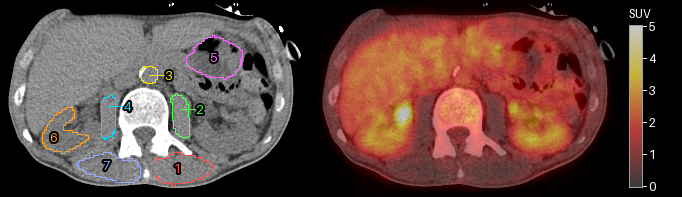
18F-FDG PET/CT, transverse slice; left: CT; right: fused PET/CT.
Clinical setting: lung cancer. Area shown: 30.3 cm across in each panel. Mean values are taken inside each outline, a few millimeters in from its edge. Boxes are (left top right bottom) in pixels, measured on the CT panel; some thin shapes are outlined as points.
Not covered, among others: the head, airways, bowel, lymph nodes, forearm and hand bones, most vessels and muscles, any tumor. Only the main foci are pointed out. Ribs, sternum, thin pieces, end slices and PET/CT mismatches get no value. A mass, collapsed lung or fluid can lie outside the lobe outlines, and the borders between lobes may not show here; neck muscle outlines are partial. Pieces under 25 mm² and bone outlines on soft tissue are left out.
Abdominal level.
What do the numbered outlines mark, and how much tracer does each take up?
1: left paraspinal muscles, mean SUV 0.6
2: left psoas muscle, mean SUV 0.7
3: aorta, mean SUV 2.0
4: right psoas muscle, mean SUV 0.8
5: stomach with its contents, mean SUV 1.4
6: right kidney, mean SUV 2.8
7: right paraspinal muscles, mean SUV 0.6
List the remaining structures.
Left kidney: (195 112 255 151); mean SUV 2.8
Liver: (26 21 143 133) and (152 26 209 48); mean SUV 2.3
Pancreas: (155 53 185 66)
IVC: (115 70 135 86); mean SUV 2.3
Vertebrae (parts of two levels): (119 87 191 157) and (127 143 140 156) and (152 144 160 153); mean SUV 2.2
Right ribs: (15 86 25 103) and (24 129 31 140)
Left rib: (276 98 283 109)
On PET there is increased uptake at (82 106 96 124), in or next to the right kidney (peak above the display maximum of SUV 5).